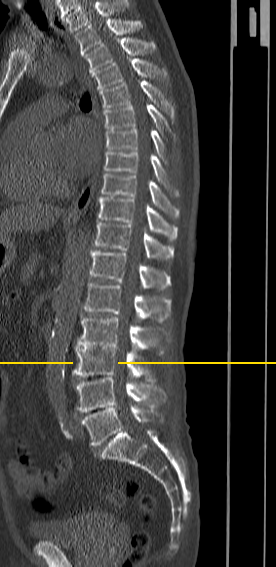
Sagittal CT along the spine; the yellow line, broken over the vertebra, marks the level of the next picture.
The line runs through the body of L3.
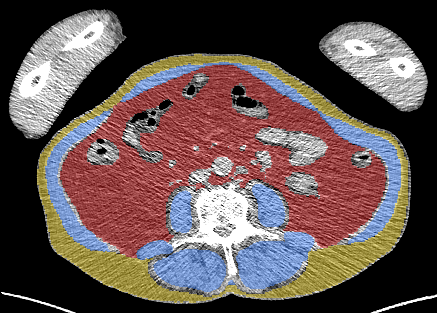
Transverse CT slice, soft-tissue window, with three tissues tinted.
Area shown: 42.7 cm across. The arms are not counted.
Tissue areas on this L3 slice:
Red: visceral fat, 277 cm²
Blue: skeletal muscle, 132 cm²
Yellow: subcutaneous fat, 117 cm²